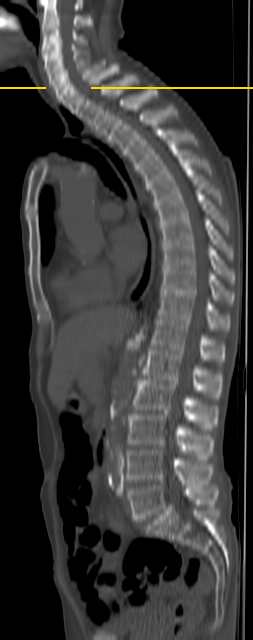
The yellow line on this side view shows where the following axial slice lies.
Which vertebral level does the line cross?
Level: C6.
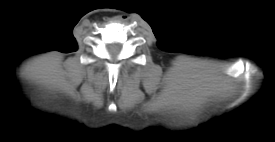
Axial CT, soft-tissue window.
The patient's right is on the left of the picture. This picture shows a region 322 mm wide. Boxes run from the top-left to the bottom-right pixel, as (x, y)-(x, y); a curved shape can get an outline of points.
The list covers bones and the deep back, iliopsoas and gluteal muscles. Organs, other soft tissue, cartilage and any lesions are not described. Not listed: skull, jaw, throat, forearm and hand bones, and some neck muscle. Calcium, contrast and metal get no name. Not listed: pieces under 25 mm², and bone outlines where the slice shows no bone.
Labeled structures:
- C6 vertebra: (93, 23)-(134, 40)
- Part of C7: (117, 38)-(144, 59) and (85, 37)-(109, 58) and (102, 37)-(110, 42)
- Part of T1: (107, 64)-(119, 90) and (133, 55)-(144, 64) and (80, 56)-(93, 63)
- Part of T2: (109, 104)-(115, 110)
- Left clavicle: (229, 61)-(243, 75)
- Left scapula: (246, 64)-(251, 74)
- Left deep back muscles (part): (117, 69)-(138, 102)
- Right deep back muscles (part): (86, 64)-(106, 97)